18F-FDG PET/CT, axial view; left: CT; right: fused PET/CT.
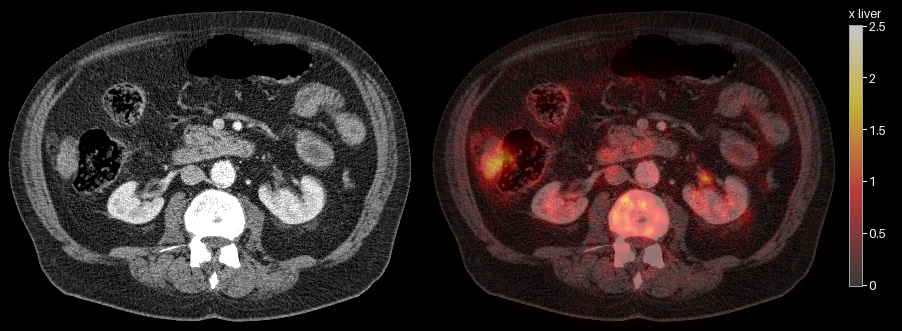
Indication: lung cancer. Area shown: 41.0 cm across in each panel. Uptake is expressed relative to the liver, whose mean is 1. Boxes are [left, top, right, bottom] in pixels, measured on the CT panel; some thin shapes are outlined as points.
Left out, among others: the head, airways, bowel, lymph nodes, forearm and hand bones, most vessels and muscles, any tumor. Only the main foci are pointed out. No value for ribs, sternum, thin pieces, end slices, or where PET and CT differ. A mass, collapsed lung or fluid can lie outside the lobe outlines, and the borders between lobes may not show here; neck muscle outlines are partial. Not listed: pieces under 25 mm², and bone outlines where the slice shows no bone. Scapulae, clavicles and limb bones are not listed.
Abdominal level.
| Structure | Location | Uptake |
|---|---|---|
| left kidney | [258, 176, 323, 223] | mean uptake 0.6 times the liver's |
| right kidney | [107, 180, 163, 223] | mean uptake 0.6 times the liver's |
| pancreas | [184, 125, 218, 150] | mean uptake 0.4 times the liver's |
| aorta | [210, 160, 234, 184] | mean uptake 0.6 times the liver's |
| inferior vena cava | [181, 165, 204, 184] | mean uptake 0.6 times the liver's |
| left deep back muscles | [222, 259, 291, 296] | mean uptake 0.2 times the liver's |
| right deep back muscles | [133, 254, 206, 292] | mean uptake 0.2 times the liver's |
| left psoas | [244, 200, 261, 243] | mean uptake 0.2 times the liver's |
| right psoas | [164, 194, 184, 239] | mean uptake 0.3 times the liver's |
| vertebrae (parts of two levels) | [185, 190, 244, 266] and [224, 244, 238, 267] and [161, 247, 175, 250] and [199, 248, 209, 261] and [221, 251, 229, 264] and [210, 274, 217, 287] | mean uptake 0.9 times the liver's |